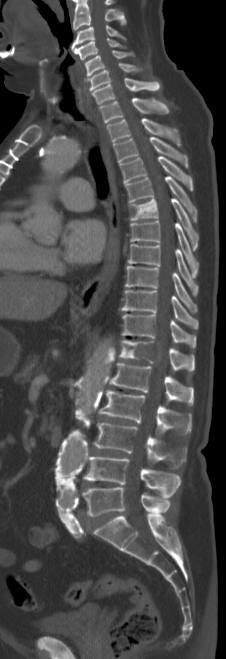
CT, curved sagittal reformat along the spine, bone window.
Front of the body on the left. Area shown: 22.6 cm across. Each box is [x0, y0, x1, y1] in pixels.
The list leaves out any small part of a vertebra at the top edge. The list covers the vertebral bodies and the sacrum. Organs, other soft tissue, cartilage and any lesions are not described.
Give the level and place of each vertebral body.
The vertebral bodies shown are:
- C2: [73, 0, 91, 28] (only partly shown)
- C3: [76, 28, 94, 42]
- C4: [78, 43, 97, 57]
- C5: [86, 58, 102, 72]
- C6: [91, 72, 109, 85]
- C7: [94, 86, 113, 102]
- T1: [102, 104, 120, 120]
- T2: [109, 121, 128, 138]
- T3: [114, 140, 137, 158]
- T4: [120, 160, 144, 180]
- T5: [127, 179, 153, 199]
- T6: [131, 202, 157, 217]
- T7: [132, 223, 159, 241]
- T8: [131, 245, 159, 264]
- T9: [127, 267, 158, 286]
- T10: [125, 290, 157, 310]
- T11: [124, 314, 155, 336]
- T12: [121, 341, 156, 361]
- L1: [114, 365, 150, 390]
- L2: [105, 392, 143, 419]
- L3: [97, 424, 134, 450]
- L4: [87, 457, 126, 483]
- L5: [84, 488, 122, 516]
- Sacrum and coccyx: [93, 514, 192, 648]